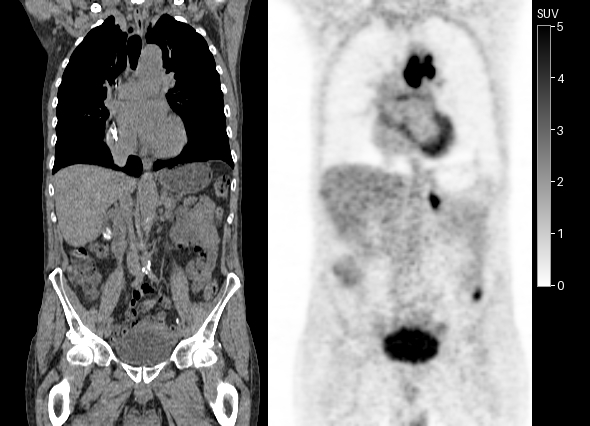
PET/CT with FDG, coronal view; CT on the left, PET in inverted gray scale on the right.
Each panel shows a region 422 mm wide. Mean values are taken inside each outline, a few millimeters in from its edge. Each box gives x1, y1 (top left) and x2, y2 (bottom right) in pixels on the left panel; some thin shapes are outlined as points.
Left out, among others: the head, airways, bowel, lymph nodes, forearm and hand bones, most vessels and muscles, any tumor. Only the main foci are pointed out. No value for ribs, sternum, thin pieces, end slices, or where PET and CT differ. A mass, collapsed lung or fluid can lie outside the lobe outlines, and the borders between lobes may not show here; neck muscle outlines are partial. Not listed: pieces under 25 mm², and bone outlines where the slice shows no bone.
The plane lies in the middle of the trunk.
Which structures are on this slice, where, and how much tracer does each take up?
On this slice:
Left adrenal gland: x1=161 y1=190 x2=174 y2=209; overlapped by the focus
Urinary bladder: x1=115 y1=328 x2=171 y2=363; peak above SUV 5, the top of the scale
Liver: x1=54 y1=163 x2=117 y2=245 and x1=127 y1=176 x2=136 y2=192; SUVmean 2.0
Left lower lobe: x1=154 y1=111 x2=233 y2=168; SUVmean 0.3
Right lower lobe: x1=52 y1=145 x2=116 y2=172 and x1=124 y1=156 x2=141 y2=175; SUVmean 0.2
Right middle lobe: x1=54 y1=101 x2=108 y2=164; SUVmean 0.4
Left upper lobe: x1=147 y1=15 x2=223 y2=127; SUVmean 0.4
Right upper lobe: x1=57 y1=17 x2=125 y2=112; SUVmean 0.4
Pancreas: x1=182 y1=197 x2=196 y2=205; SUVmean 1.3
Stomach: x1=158 y1=163 x2=210 y2=192; SUVmean 0.5
Myocardium: outline 168,116 181,118 186,128 187,142 177,155 157,157 152,153 152,148 168,150 177,145 180,140 180,131 176,124 168,119; SUVmean 3.2
Left atrium: x1=119 y1=101 x2=167 y2=145; SUVmean 1.9
Right atrium: x1=105 y1=122 x2=137 y2=151; SUVmean 1.7
Left ventricle: x1=154 y1=120 x2=179 y2=149; SUVmean 3.1
Aorta: x1=138 y1=175 x2=156 y2=241 and x1=141 y1=47 x2=160 y2=68 and x1=140 y1=248 x2=150 y2=267; SUVmean 1.8 outside the focus
Left common iliac artery: x1=146 y1=268 x2=156 y2=280
Left iliac artery: x1=176 y1=319 x2=179 y2=326
Right common iliac artery: x1=131 y1=270 x2=145 y2=286
Right external iliac artery: x1=107 y1=317 x2=111 y2=326
Left external iliac vein: x1=177 y1=327 x2=181 y2=337
Right external iliac vein: x1=104 y1=327 x2=109 y2=337
Inferior vena cava: x1=117 y1=173 x2=133 y2=239 and x1=112 y1=148 x2=131 y2=166 and x1=127 y1=244 x2=139 y2=267; SUVmean 1.7
Pulmonary artery: x1=118 y1=77 x2=159 y2=98; SUVmean 2.1
Left gluteus medius: x1=229 y1=293 x2=245 y2=352; SUVmean 0.6
Right gluteus medius: x1=36 y1=289 x2=53 y2=357; SUVmean 0.7
Left gluteus minimus: x1=218 y1=304 x2=233 y2=356; SUVmean 0.7
Right gluteus minimus: x1=51 y1=297 x2=65 y2=356; SUVmean 0.7
Left iliopsoas: outline 178,272 186,281 187,296 189,303 193,306 199,302 211,302 223,285 224,287 218,303 192,335 184,335 182,319 173,299 172,280 and x1=205 y1=377 x2=215 y2=399; SUVmean 0.7
Right iliopsoas: outline 117,268 120,276 118,294 104,319 99,335 95,335 83,324 79,315 74,311 67,297 65,287 78,298 85,308 96,310 104,292 105,283 and x1=70 y1=372 x2=80 y2=393; SUVmean 0.8
Left ilium, acetabulum and pubic bone: outline 230,272 233,272 236,276 239,286 226,300 221,310 212,334 212,344 206,348 203,346 198,348 191,365 187,367 177,367 173,361 168,361 146,384 143,380 143,366 145,368 146,366 154,366 160,362 165,362 171,356 178,343 191,338 199,331 199,328 223,296 227,284 227,274; SUVmean 1.1
Right hip bone: outline 55,268 61,270 61,286 81,324 91,334 106,343 112,354 120,362 133,368 139,368 139,382 135,382 118,361 112,361 108,365 100,365 91,357 91,353 88,352 87,348 71,341 68,333 70,327 62,302 48,277; SUVmean 1.1
Left clavicle: x1=174 y1=0 x2=182 y2=5
Right clavicle: x1=91 y1=4 x2=100 y2=12
Left femur: x1=212 y1=381 x2=237 y2=425 and x1=193 y1=347 x2=216 y2=367; SUVmean 0.8
Right femur: x1=48 y1=379 x2=69 y2=425 and x1=66 y1=345 x2=92 y2=365; SUVmean 0.8
Left humerus: x1=215 y1=0 x2=222 y2=1
Vertebra: x1=131 y1=0 x2=142 y2=3
Right ribs: x1=91 y1=21 x2=102 y2=27 and x1=76 y1=38 x2=82 y2=44 and x1=62 y1=58 x2=68 y2=67 and x1=56 y1=79 x2=61 y2=87 and x1=52 y1=98 x2=57 y2=108 and x1=52 y1=118 x2=56 y2=127 and x1=51 y1=135 x2=56 y2=144 and x1=49 y1=156 x2=53 y2=168 and x1=49 y1=184 x2=52 y2=194 and x1=51 y1=214 x2=55 y2=220
Left ribs: x1=175 y1=17 x2=186 y2=22 and x1=196 y1=30 x2=204 y2=35 and x1=209 y1=45 x2=214 y2=53 and x1=215 y1=66 x2=221 y2=74 and x1=220 y1=84 x2=226 y2=93 and x1=224 y1=105 x2=228 y2=117 and x1=227 y1=128 x2=230 y2=138 and x1=231 y1=150 x2=236 y2=162 and x1=231 y1=180 x2=234 y2=189 and x1=227 y1=214 x2=233 y2=222
A focus of increased uptake lies at the edge of the aorta, at x1=134 y1=54 x2=167 y2=87; peak above SUV 5, the top of the scale. There is a focus of increased uptake over the left adrenal gland (peak above SUV 5, the top of the scale), at x1=162 y1=195 x2=170 y2=207.
There is also increased uptake at x1=206 y1=293 x2=211 y2=297 (peak above SUV 5, the top of the scale), outside the named organs.